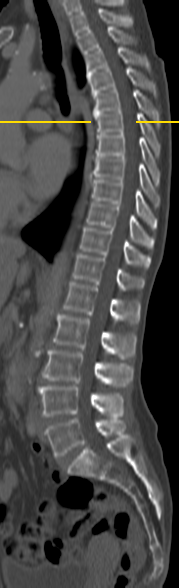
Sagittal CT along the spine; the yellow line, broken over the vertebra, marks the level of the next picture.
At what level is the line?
The line runs through the body of T6.
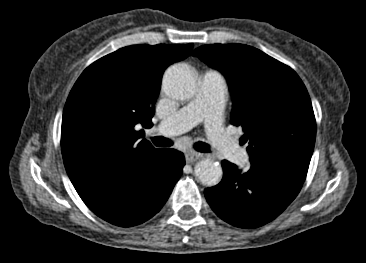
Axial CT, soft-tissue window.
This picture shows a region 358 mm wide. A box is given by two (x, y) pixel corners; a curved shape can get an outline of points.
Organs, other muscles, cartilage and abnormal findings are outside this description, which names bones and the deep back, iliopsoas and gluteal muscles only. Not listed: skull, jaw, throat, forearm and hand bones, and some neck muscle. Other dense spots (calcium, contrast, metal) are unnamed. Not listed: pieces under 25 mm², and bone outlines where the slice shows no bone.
Part of T5 at (183, 236)-(188, 241). T6 vertebra at outline (187, 178) (194, 182) (200, 194) (200, 217) (212, 221) (214, 226) (208, 223) (195, 224) (188, 229) (172, 223) (160, 226) (175, 213) (173, 191) (178, 182). Left 4th rib at (262, 46)-(295, 69). Left 5th rib at (312, 100)-(321, 122). The left 6th rib is at (305, 151)-(318, 189). The right 4th rib is at (86, 43)-(114, 65). Right 5th rib: (54, 113)-(61, 147). Right 6th rib at (63, 177)-(94, 221). Sternum at (169, 30)-(206, 42). The left scapula is at (302, 174)-(340, 210). Right scapula: (30, 160)-(69, 206). Left deep back muscles: (191, 227)-(221, 242). The right deep back muscles are at (151, 227)-(181, 242).